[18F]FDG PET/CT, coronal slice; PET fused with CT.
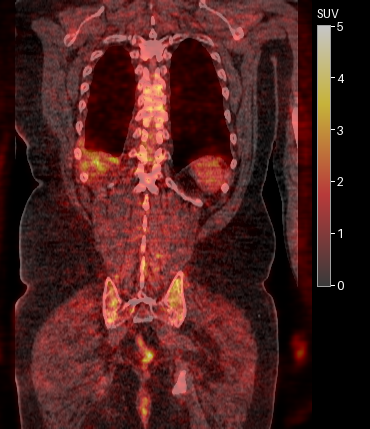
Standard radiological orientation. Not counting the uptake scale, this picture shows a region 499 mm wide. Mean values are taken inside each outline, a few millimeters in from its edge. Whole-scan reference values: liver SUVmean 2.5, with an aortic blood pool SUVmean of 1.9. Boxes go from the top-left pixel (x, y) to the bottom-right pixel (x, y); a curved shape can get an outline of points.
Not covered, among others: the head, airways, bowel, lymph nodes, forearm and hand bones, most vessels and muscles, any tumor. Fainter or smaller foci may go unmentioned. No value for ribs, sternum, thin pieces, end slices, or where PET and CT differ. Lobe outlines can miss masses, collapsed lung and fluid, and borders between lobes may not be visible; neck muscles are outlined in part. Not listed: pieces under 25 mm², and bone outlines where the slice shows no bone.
The plane lies in the back part of the trunk.
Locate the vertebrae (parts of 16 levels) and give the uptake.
At (151, 15) to (154, 25) and (149, 28) to (156, 36) and (133, 36) to (170, 48) and (141, 47) to (162, 61) and (142, 67) to (148, 83) and (154, 67) to (160, 83) and (142, 84) to (162, 98) and (141, 99) to (163, 113) and (143, 114) to (150, 126) and (154, 116) to (162, 130) and (141, 129) to (146, 141) and (155, 133) to (161, 143) and (136, 146) to (145, 162) and (155, 148) to (161, 162) and (134, 165) to (161, 192) and (134, 185) to (137, 190) and (155, 185) to (157, 194) and (143, 195) to (148, 209) and (143, 215) to (146, 229) and (141, 236) to (144, 252) and (140, 257) to (143, 271) and (140, 274) to (142, 287); SUVmean about 2.0.
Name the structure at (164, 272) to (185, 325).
Left ilium, SUVmean about 2.5.
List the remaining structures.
Spleen: (188, 157) to (221, 194); SUVmean about 1.9, below the liver
Left ischium: (172, 371) to (185, 394); SUVmean about 1.3
Right ilium: (102, 277) to (120, 327); SUVmean about 2.2
Left humerus: (292, 107) to (298, 128)
Right gluteus maximus: (34, 285) to (103, 428); SUVmean about 0.8
Right scapula: outline (100, 7) (103, 7) (100, 14) (98, 16) (92, 16) (87, 23) (81, 25) (73, 42) (69, 46) (66, 46) (64, 42) (66, 34) (74, 34) (81, 21) (87, 19) (88, 15) (96, 13); SUVmean about 1.3
Left deep back muscles: (146, 189) to (194, 295) and (155, 4) to (174, 36); SUVmean about 1.2
Left lower lobe: (169, 39) to (231, 171); SUVmean about 0.5, well below the liver
Left gluteus maximus: (202, 296) to (254, 428); SUVmean about 0.9
Right lower lobe: (85, 49) to (134, 156); SUVmean about 0.6, well below the liver
Liver: (89, 155) to (100, 171)
Left scapula: outline (200, 0) (204, 0) (207, 7) (220, 13) (224, 19) (228, 19) (228, 23) (232, 28) (240, 26) (242, 36) (235, 40) (229, 26) (225, 25) (225, 21) (212, 10) (200, 6); SUVmean about 1.4
Left ribs: (172, 34) to (187, 42) and (196, 36) to (212, 46) and (163, 51) to (170, 59) and (211, 52) to (219, 63) and (160, 64) to (165, 74) and (218, 69) to (225, 80) and (161, 81) to (164, 89) and (222, 88) to (227, 100) and (163, 96) to (165, 102) and (224, 111) to (229, 123) and (164, 112) to (167, 121) and (163, 129) to (168, 138) and (230, 135) to (235, 143) and (163, 150) to (169, 158) and (230, 159) to (235, 168) and (166, 178) to (177, 192) and (221, 184) to (227, 192) and (181, 193) to (201, 205)
Left gluteus medius: (185, 277) to (203, 310)
Right ribs: (103, 36) to (125, 42) and (91, 51) to (101, 59) and (130, 51) to (138, 57) and (135, 64) to (141, 74) and (83, 66) to (91, 76) and (138, 81) to (141, 89) and (80, 82) to (87, 93) and (138, 96) to (142, 106) and (79, 101) to (84, 111) and (135, 111) to (141, 121) and (76, 122) to (81, 134) and (133, 127) to (140, 136) and (75, 148) to (79, 158) and (129, 150) to (135, 156) and (80, 172) to (87, 181)
Sacrum: (112, 290) to (171, 327); SUVmean about 1.4
Right deep back muscles: (94, 182) to (142, 297) and (127, 7) to (149, 36); SUVmean about 1.1